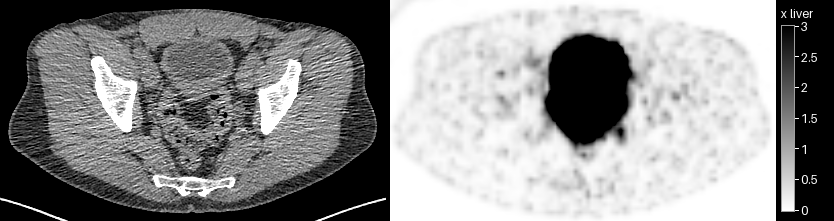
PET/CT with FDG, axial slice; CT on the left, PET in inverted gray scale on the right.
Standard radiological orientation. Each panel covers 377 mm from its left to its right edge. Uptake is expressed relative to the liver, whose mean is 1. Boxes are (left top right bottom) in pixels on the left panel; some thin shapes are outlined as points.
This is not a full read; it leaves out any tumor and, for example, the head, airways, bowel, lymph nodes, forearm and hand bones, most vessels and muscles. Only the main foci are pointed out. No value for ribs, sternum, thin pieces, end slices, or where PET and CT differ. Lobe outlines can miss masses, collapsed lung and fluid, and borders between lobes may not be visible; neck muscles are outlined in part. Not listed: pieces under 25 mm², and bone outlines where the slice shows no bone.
Pelvis.
| Structure | Location | Uptake |
|---|---|---|
| bladder | (162 39 232 83) | peak above the display maximum of 3 x liver |
| left external iliac artery | (245 51 259 66) | - |
| right external iliac artery | (134 47 147 61) | - |
| left external iliac vein | (236 64 252 90) | about 1.7 x liver |
| right external iliac vein | (142 58 158 87) | about 1.0 x liver |
| left gluteus maximus | outline 334,121 338,131 336,143 326,157 253,194 237,194 234,189 237,181 260,158 274,150 300,144 | about 0.2 x liver |
| right gluteus maximus | (53 122 155 197) | about 0.2 x liver |
| left gluteus medius | (281 47 349 141) | about 0.3 x liver |
| right gluteus medius | (39 48 89 130) | about 0.2 x liver |
| left gluteus minimus | outline 307,56 312,56 315,76 313,94 300,114 288,121 304,84 304,59 | about 0.4 x liver |
| right gluteus minimus | (71 53 107 120) | about 0.3 x liver |
| left iliopsoas muscle | (254 33 301 84) | about 0.3 x liver |
| right iliopsoas muscle | (90 31 138 80) | about 0.4 x liver |
| left iliac bone | (259 59 300 134) | about 0.5 x liver |
| right iliac bone | (91 56 136 132) | about 0.5 x liver |
| sacrum | (153 175 235 195) | about 0.5 x liver |
Increased uptake in or close to the bladder lies at (154 34 244 146); peak above the display maximum of 3 x liver. The bladder's area of uptake on PET is larger than its outline on the CT.